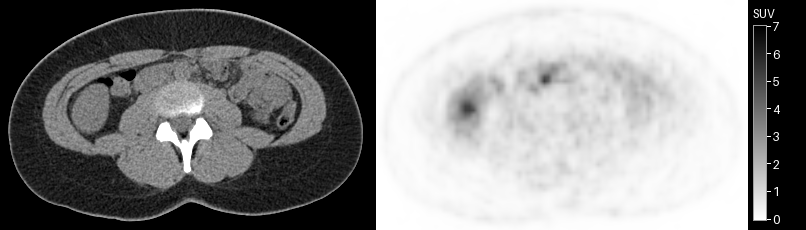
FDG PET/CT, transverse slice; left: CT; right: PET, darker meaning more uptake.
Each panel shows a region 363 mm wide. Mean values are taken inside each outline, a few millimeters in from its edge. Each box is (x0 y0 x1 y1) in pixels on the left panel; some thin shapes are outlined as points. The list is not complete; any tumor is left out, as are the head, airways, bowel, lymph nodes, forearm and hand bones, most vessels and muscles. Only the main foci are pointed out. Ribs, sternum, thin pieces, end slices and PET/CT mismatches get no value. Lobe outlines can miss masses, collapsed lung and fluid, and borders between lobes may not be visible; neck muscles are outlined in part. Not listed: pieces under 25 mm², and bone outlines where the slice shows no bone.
The slice passes through the abdomen.
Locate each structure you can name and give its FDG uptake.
Structures:
- Right kidney: (72 86 108 131); mean SUV 3.2
- Aorta: (173 63 189 79)
- Left paraspinal muscles: (195 134 249 180); mean SUV 0.7
- Right paraspinal muscles: (121 140 179 185); mean SUV 0.7
- Left psoas muscle: (206 87 240 125); mean SUV 0.8
- Right psoas muscle: (120 94 154 131); mean SUV 1.2
- Vertebrae (parts of two levels): (180 103 200 113) and (197 118 211 136) and (157 123 169 139) and outline 195,126 199,126 208,137 200,137 192,143 189,152 189,170 186,171 184,170 181,144 183,141 187,144 190,142 190,132 and (161 127 179 143)
Increased uptake in or close to the right kidney lies at (85 101 98 115); SUV up to 5.2 here.
There is also increased uptake at (166 75 173 83) (SUV up to 5.3 here), outside the named organs.